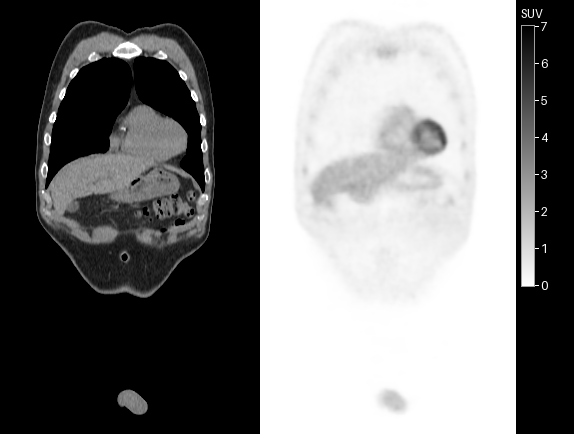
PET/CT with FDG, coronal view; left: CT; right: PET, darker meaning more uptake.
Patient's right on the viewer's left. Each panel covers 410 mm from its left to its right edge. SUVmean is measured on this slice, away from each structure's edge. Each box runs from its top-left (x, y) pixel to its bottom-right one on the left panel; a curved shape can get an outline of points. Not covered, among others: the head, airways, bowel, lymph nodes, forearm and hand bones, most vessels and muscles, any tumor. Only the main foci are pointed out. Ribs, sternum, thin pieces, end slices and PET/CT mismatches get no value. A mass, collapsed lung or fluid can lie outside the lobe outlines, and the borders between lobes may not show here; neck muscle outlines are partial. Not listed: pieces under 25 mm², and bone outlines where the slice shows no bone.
The plane lies in the front part of the trunk.
| Structure | Location | Uptake |
|---|---|---|
| gallbladder | (66, 201) to (78, 211) | - |
| liver | (49, 154) to (153, 214) | SUVmean 1.8 |
| left lower lobe | (188, 171) to (203, 190) | - |
| right lower lobe | (46, 170) to (57, 186) | - |
| right middle lobe | (49, 107) to (122, 169) | SUVmean 0.3, well below the liver |
| left upper lobe | (134, 58) to (203, 174) | SUVmean 0.3, well below the liver |
| right upper lobe | (59, 59) to (130, 111) | SUVmean 0.3, well below the liver |
| stomach | (110, 168) to (179, 202) | SUVmean 1.0, below the liver |
| myocardium | (156, 119) to (187, 156) | SUVmean 3.5, above the liver |
| left ventricle | (164, 126) to (182, 151) | SUVmean 2.9, above the liver |
| right ventricle | (122, 105) to (167, 160) | SUVmean 1.7, similar to the liver |
| sternum | (113, 42) to (140, 58) | - |
| right ribs | (69, 70) to (77, 78) and (59, 89) to (64, 99) and (49, 114) to (54, 123) and (44, 135) to (50, 144) and (41, 164) to (47, 176) | - |
| left ribs | (160, 52) to (165, 58) and (179, 72) to (186, 79) and (191, 91) to (196, 100) and (200, 115) to (204, 125) and (201, 140) to (206, 151) and (204, 170) to (209, 181) | - |